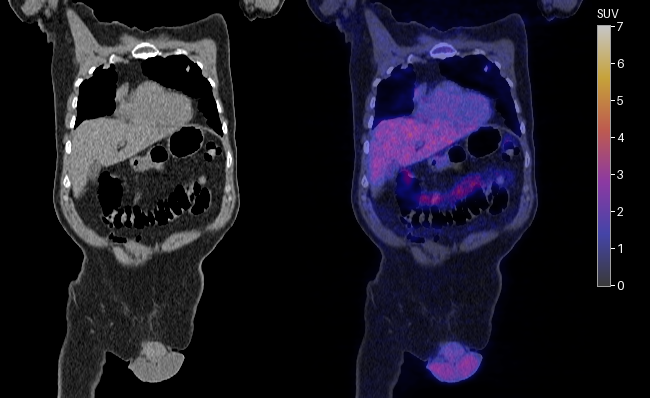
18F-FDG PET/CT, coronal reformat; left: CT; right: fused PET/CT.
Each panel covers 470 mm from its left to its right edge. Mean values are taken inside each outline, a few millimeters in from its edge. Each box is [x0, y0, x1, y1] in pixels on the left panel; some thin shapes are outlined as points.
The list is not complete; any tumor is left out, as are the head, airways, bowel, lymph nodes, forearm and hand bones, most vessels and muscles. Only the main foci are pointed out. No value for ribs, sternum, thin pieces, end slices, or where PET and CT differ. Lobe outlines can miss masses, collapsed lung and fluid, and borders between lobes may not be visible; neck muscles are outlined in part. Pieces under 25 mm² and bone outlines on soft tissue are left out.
The plane lies in the front part of the trunk.
Outlined structures:
- Gallbladder: [87, 161, 100, 179]; SUVmean 1.6
- Liver: [68, 118, 176, 196]; SUVmean 2.4
- Right middle lobe: [75, 83, 115, 125]; SUVmean 0.6
- Left upper lobe: outline 156,56 160,58 185,56 190,62 198,66 202,78 210,84 210,95 214,99 216,114 221,126 221,134 207,123 206,116 199,110 199,101 196,97 187,95 181,89 157,82 150,78 148,74 145,74 142,68 145,60; SUVmean 0.4
- Right upper lobe: [84, 66, 116, 83]; SUVmean 0.7
- Stomach: [130, 126, 203, 170]; SUVmean 0.4
- Myocardium: [153, 92, 193, 125]; SUVmean 1.7
- Right atrium: [117, 105, 123, 115] and [117, 90, 120, 97]
- Left ventricle: [163, 96, 188, 121]; SUVmean 1.6
- Right ventricle: [123, 83, 165, 127]; SUVmean 1.7
- Portal and splenic vein: [119, 143, 124, 145]
- Sternum: [132, 41, 157, 57]
- Right ribs: [109, 54, 113, 61] and [89, 68, 94, 72] and [75, 79, 81, 85] and [72, 98, 76, 108] and [70, 116, 74, 127] and [66, 141, 69, 151] and [64, 175, 69, 185]
- Left ribs: [177, 49, 185, 53] and [197, 62, 201, 68] and [208, 79, 214, 87] and [216, 101, 220, 112] and [222, 124, 226, 132] and [227, 152, 231, 166]